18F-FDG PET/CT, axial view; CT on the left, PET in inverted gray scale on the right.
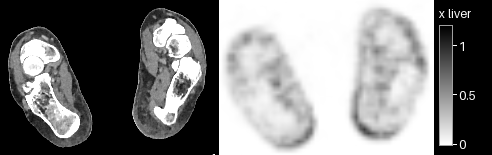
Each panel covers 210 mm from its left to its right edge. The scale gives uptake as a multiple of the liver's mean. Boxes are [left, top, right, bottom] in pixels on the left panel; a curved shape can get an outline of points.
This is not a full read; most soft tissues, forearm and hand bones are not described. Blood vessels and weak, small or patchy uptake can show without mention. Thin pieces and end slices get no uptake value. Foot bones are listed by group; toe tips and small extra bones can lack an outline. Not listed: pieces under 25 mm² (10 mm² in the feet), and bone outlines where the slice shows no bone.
The slice passes through the ankles or feet.
Left tarsal bones [153, 17, 200, 123]: mean uptake 0.1 times the liver's. The right tarsal bones are at [19, 40, 78, 137], mean uptake 0.1 times the liver's.